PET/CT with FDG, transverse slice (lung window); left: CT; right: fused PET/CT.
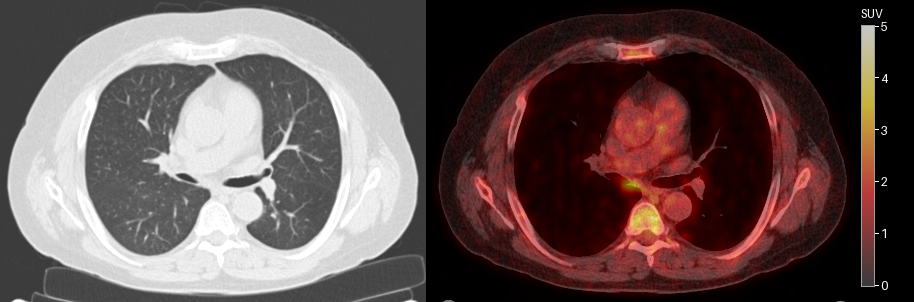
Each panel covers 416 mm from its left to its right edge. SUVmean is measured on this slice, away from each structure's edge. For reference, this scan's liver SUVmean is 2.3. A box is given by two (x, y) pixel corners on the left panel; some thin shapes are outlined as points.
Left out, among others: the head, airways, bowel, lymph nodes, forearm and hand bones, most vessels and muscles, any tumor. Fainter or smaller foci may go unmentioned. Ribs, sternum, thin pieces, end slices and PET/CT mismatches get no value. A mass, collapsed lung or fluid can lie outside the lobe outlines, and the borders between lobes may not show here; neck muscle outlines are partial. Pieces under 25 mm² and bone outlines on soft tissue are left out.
The slice passes through the chest.
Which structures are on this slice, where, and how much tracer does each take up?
Outlined structures:
Left lower lobe: (246, 178)-(336, 249); SUVmean about 0.5, well below the liver
Right lower lobe: (93, 181)-(210, 255); SUVmean about 0.5, well below the liver
Left upper lobe: (216, 54)-(341, 190); SUVmean about 0.3, well below the liver
Right upper lobe: (85, 64)-(215, 200); SUVmean about 0.4, well below the liver
Aorta: (185, 107)-(224, 144) and (233, 191)-(261, 221); SUVmean about 1.7, below the liver
Pulmonary artery: (182, 87)-(256, 172) and (265, 179)-(275, 192); SUVmean about 1.7, below the liver
Left deep back muscles: (225, 250)-(261, 270); SUVmean about 1.0
Right deep back muscles: (177, 251)-(215, 274); SUVmean about 1.0
Left scapula: outline (375, 168) (379, 170) (376, 184) (364, 193) (349, 219) (342, 223) (347, 213) (359, 201) (366, 180)
Right scapula: outline (47, 178) (60, 189) (65, 207) (82, 224) (83, 229) (51, 196) (46, 186)
Sternum: (186, 43)-(223, 58)
Vertebrae (parts of two levels): (199, 202)-(233, 235) and (199, 241)-(249, 254) and (217, 256)-(222, 264); SUVmean about 3.0
Right ribs: outline (91, 94) (93, 94) (95, 106) (85, 133) (84, 146) (79, 150) (77, 141) (79, 140) (80, 125) (88, 109) (86, 101) and outline (79, 193) (95, 213) (108, 244) (123, 258) (135, 263) (129, 263) (114, 254) (97, 237) (86, 220) and (185, 229)-(199, 249)
Left ribs: (331, 90)-(346, 130) and outline (345, 178) (349, 178) (346, 200) (326, 240) (304, 257) (286, 257) (306, 250) (325, 229)
There is a focus of increased uptake in the chest, near the midline, next to the right lower lobe (peak SUV 3.5 in this picture), at (196, 182)-(206, 187).